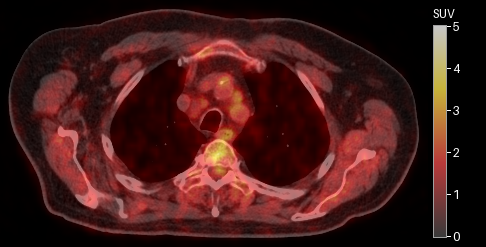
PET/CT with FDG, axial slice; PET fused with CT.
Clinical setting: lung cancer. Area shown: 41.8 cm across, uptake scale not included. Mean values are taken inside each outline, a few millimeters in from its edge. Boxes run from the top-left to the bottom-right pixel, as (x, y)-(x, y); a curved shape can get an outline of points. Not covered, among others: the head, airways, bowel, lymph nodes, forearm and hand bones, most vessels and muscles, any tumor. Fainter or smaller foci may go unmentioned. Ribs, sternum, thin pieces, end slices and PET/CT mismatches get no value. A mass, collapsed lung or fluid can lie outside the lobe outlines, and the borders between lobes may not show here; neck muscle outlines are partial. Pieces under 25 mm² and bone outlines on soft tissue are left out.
Thoracic level.
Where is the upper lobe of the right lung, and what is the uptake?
At (111, 63)-(204, 180); mean SUV 0.6.
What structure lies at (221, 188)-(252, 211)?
Left paraspinal muscles, mean SUV 1.6.
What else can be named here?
Lower lobe of the left lung: (251, 168)-(309, 184)
Left scapula: outline (362, 149) (375, 153) (346, 172) (339, 192) (321, 205) (320, 209) (324, 213) (294, 220) (292, 216) (296, 212) (312, 211) (339, 189) (345, 170)
Sternum: outline (218, 40) (232, 42) (259, 65) (227, 54) (194, 58) (205, 47)
Right ribs: (116, 72)-(141, 104) and (102, 135)-(112, 159) and (174, 157)-(201, 184) and (116, 174)-(157, 193)
Right paraspinal muscles: (175, 188)-(209, 210); mean SUV 1.5
Right scapula: outline (60, 127) (76, 132) (75, 157) (86, 178) (99, 192) (121, 199) (125, 216) (119, 214) (115, 199) (105, 197) (91, 207) (76, 197) (84, 193) (87, 186) (73, 158) (73, 142) (58, 133); mean SUV 1.6
Vertebrae (parts of two levels): (202, 140)-(237, 167) and outline (204, 169) (216, 183) (230, 171) (238, 180) (249, 185) (252, 191) (244, 193) (229, 182) (215, 188) (206, 182) (187, 190) (179, 188) (185, 180) (201, 174) and (213, 205)-(218, 216); mean SUV 2.7
Upper lobe of the left lung: (233, 65)-(327, 170); mean SUV 0.6
Left ribs: (299, 74)-(323, 110) and (318, 154)-(334, 177) and outline (237, 164) (241, 173) (254, 180) (274, 188) (303, 193) (294, 197) (262, 193) (238, 176) (235, 168)